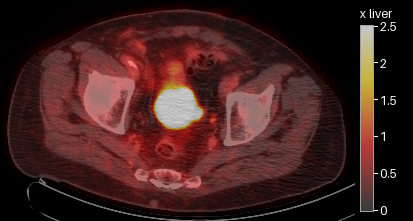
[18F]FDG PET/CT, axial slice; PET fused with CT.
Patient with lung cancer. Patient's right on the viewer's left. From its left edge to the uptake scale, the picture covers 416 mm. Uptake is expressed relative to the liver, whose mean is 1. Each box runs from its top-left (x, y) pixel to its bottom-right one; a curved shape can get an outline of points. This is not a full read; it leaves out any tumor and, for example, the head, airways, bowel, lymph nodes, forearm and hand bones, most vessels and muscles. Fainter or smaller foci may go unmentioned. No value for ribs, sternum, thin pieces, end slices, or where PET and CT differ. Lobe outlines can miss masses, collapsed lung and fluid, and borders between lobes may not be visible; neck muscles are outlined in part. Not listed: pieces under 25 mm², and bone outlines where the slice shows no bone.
Pelvis.
Structures:
- Urinary bladder: (157, 88) to (195, 122); peak above 2.5 times the liver's mean, the top of the scale
- Left external iliac or femoral artery: (231, 74) to (239, 86)
- Right external iliac or femoral artery: (121, 56) to (136, 67)
- Left external iliac or femoral vein: (218, 78) to (232, 97)
- Right external iliac or femoral vein: (128, 67) to (138, 79)
- Left gluteus maximus: (204, 150) to (300, 192); mean uptake 0.3 times the liver's
- Right gluteus maximus: outline (50, 130) (87, 141) (121, 160) (131, 170) (133, 180) (129, 183) (123, 182) (56, 153) (47, 144); mean uptake 0.4 times the liver's
- Left gluteus medius: (251, 96) to (316, 153); mean uptake 0.3 times the liver's
- Right gluteus medius: (40, 74) to (76, 132) and (88, 132) to (97, 138); mean uptake 0.5 times the liver's
- Left gluteus minimus: outline (287, 89) (292, 89) (295, 93) (288, 118) (279, 129) (255, 143) (279, 110); mean uptake 0.3 times the liver's
- Right gluteus minimus: outline (67, 73) (71, 76) (75, 95) (92, 122) (82, 119) (67, 103) (63, 94) (63, 82); mean uptake 0.4 times the liver's
- Left iliopsoas: (242, 67) to (285, 92); mean uptake 0.3 times the liver's
- Right iliopsoas: (81, 48) to (124, 76); mean uptake 0.5 times the liver's
- Left ilium and acetabulum: (224, 85) to (273, 145); mean uptake 0.4 times the liver's
- Right ilium and acetabulum: (84, 71) to (133, 134); mean uptake 0.5 times the liver's
- Sacrum: (150, 169) to (200, 188) and (135, 169) to (149, 180); mean uptake 0.5 times the liver's